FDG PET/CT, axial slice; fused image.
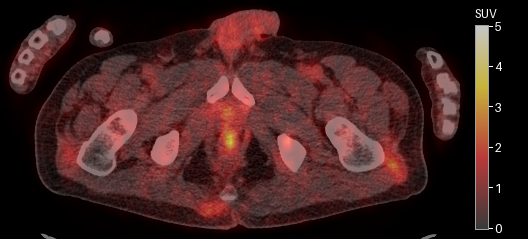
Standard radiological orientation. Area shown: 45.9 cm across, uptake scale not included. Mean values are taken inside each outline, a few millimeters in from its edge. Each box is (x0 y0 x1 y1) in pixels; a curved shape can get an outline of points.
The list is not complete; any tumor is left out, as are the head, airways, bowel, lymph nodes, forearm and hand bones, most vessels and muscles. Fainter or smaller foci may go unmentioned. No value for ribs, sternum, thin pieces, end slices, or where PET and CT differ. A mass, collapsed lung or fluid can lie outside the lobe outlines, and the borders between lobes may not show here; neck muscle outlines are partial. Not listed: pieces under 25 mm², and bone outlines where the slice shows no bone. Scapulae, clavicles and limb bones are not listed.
Pelvis.
[{"structure": "left gluteus maximus", "location": "(247 169 399 213)", "uptake": "SUVmean 0.6"}, {"structure": "right gluteus maximus", "location": "(86 169 210 211)", "uptake": "SUVmean 0.6"}, {"structure": "left iliopsoas", "location": "(323 88 345 113)", "uptake": "SUVmean 0.7"}, {"structure": "right iliopsoas", "location": "(112 74 140 100)", "uptake": "SUVmean 0.6"}, {"structure": "left hip bone", "location": "(278 134 306 172) and (232 77 254 107)", "uptake": "SUVmean 1.1"}, {"structure": "right hip bone", "location": "(150 131 178 165) and (207 76 227 102)", "uptake": "SUVmean 1.1"}, {"structure": "coccyx or lowest sacrum", "location": "(222 185 235 199)"}]